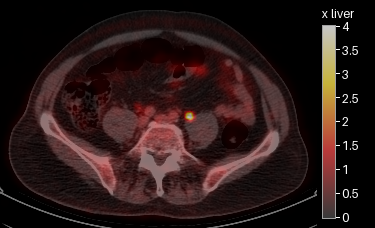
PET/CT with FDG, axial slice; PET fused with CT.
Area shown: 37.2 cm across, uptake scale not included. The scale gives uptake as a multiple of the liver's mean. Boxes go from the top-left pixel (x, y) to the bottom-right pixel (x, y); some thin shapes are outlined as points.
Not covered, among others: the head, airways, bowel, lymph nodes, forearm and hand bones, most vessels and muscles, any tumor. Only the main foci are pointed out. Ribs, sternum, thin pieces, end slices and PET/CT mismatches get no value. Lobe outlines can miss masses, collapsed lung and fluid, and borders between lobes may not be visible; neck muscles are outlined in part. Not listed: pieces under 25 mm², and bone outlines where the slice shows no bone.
Lower abdomen, at the iliac crests.
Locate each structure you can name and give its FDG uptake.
Outlined structures:
- Left common iliac artery: (169, 111) to (178, 121)
- Right iliac artery: (145, 106) to (154, 116)
- Left common iliac vein: (155, 114) to (171, 123)
- Right common iliac vein: (137, 116) to (147, 127)
- Left deep back muscles: (165, 177) to (199, 203); mean uptake 0.4 times the liver's
- Right deep back muscles: (117, 169) to (154, 202); mean uptake 0.4 times the liver's
- Left gluteus medius: outline (258, 159) (262, 161) (254, 170) (241, 177) (227, 180) (233, 173)
- Right gluteus medius: outline (48, 137) (67, 147) (85, 162) (94, 171) (96, 179) (87, 177) (62, 160) (47, 144); mean uptake 0.3 times the liver's
- Left psoas: (186, 114) to (216, 145); mean uptake 0.3 times the liver's
- Right psoas: (103, 109) to (136, 140); mean uptake 0.4 times the liver's
- Right iliacus: (69, 136) to (96, 151)
- Left ilium: outline (273, 131) (278, 135) (278, 142) (271, 152) (234, 170) (216, 187) (205, 193) (203, 184) (212, 169) (251, 154); mean uptake 0.7 times the liver's
- Right ilium: outline (46, 112) (50, 113) (59, 130) (71, 142) (88, 153) (108, 159) (115, 180) (112, 193) (103, 185) (94, 169) (75, 151) (45, 132) (40, 118); mean uptake 0.7 times the liver's
- Vertebra: outline (156, 124) (176, 127) (184, 150) (197, 160) (176, 160) (175, 169) (165, 172) (160, 181) (160, 195) (156, 192) (157, 183) (153, 173) (141, 164) (142, 158) (128, 154) (149, 127); mean uptake 0.7 times the liver's
There is increased uptake at (185, 112) to (192, 119) (peak above 4 times the liver's mean, the top of the scale).